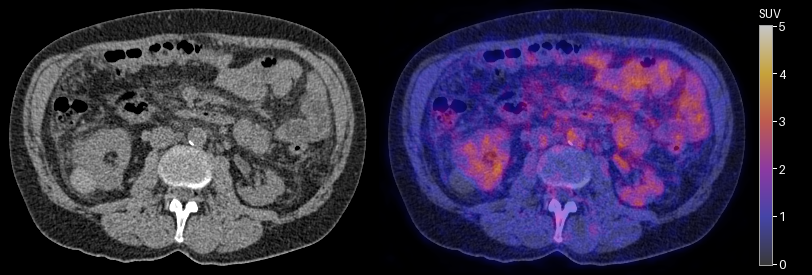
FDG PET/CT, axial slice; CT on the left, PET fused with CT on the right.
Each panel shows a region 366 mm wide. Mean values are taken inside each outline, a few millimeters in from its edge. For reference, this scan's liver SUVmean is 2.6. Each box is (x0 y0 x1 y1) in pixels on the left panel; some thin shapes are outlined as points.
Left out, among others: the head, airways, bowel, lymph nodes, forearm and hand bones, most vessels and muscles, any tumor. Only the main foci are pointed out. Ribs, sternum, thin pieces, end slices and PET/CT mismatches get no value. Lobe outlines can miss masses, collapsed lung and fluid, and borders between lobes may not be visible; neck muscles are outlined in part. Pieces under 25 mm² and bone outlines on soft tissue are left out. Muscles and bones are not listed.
The slice passes through the abdomen.
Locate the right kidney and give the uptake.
At (74 127 130 191); SUVmean 2.0, below the liver.
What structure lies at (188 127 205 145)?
Aorta, SUVmean 2.3, similar to the liver.
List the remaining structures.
Inferior vena cava: (149 126 174 148); SUVmean 1.7, below the liver
Left kidney: (237 170 284 205); SUVmean 2.1, below the liver